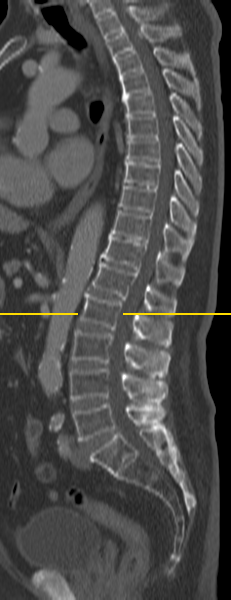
The yellow line on this side view shows where the following axial slice lies.
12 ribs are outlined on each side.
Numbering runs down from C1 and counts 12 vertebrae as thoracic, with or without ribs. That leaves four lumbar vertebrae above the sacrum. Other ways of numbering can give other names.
The line crosses the L1 vertebral body.
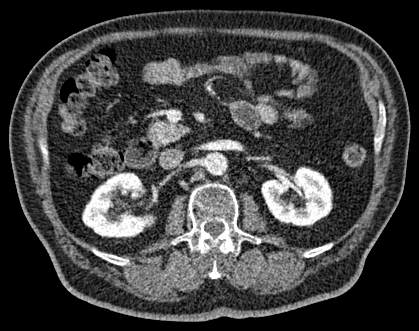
Axial CT, soft-tissue window.
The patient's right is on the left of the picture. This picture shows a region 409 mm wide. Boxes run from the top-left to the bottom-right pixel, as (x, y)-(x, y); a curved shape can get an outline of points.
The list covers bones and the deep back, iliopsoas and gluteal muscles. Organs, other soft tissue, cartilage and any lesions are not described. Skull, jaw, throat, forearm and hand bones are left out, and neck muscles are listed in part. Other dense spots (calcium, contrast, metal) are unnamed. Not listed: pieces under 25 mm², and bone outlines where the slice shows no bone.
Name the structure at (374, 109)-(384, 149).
Left rib 10.
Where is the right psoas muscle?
At (168, 198)-(182, 233).
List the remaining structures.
L1: (172, 183)-(260, 253)
Right paraspinal muscles: (131, 249)-(207, 296)
Left rib 11: (305, 243)-(332, 256)
Left psoas muscle: (242, 195)-(264, 229)
Right rib 11: (92, 249)-(127, 264)
Left paraspinal muscles: (225, 246)-(296, 289)
Part of T12: (221, 243)-(229, 251) and (210, 269)-(219, 277) and (201, 245)-(208, 251)